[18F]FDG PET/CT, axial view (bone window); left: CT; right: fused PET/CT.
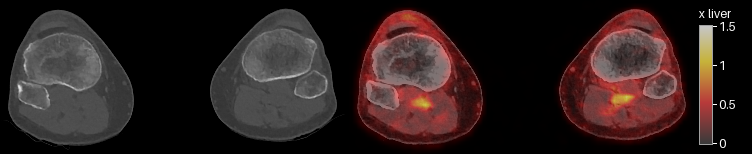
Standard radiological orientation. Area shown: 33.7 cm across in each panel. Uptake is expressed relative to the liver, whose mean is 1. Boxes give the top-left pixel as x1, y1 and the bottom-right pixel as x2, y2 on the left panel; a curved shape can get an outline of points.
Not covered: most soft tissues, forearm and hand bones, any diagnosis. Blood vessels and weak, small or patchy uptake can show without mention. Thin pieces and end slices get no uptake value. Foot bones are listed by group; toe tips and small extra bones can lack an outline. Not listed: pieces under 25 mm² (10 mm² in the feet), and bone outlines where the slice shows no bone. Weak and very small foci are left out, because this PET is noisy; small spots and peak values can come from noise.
Knee region.
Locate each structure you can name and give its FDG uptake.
The left fibula is at x1=295 y1=70 x2=326 y2=98, mean uptake 0.1 times the liver's. Right fibula, x1=17 y1=78 x2=48 y2=109, mean uptake 0.1 times the liver's. The left tibia is at x1=243 y1=29 x2=316 y2=81, mean uptake 0.1 times the liver's. Right tibia x1=23 y1=32 x2=101 y2=89: mean uptake 0.1 times the liver's.